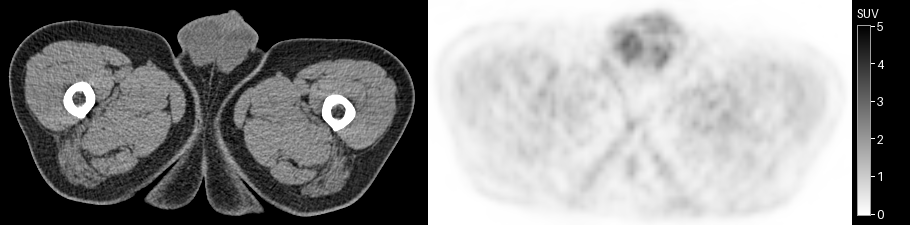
FDG PET/CT, axial slice; CT on the left, PET in inverted gray scale on the right.
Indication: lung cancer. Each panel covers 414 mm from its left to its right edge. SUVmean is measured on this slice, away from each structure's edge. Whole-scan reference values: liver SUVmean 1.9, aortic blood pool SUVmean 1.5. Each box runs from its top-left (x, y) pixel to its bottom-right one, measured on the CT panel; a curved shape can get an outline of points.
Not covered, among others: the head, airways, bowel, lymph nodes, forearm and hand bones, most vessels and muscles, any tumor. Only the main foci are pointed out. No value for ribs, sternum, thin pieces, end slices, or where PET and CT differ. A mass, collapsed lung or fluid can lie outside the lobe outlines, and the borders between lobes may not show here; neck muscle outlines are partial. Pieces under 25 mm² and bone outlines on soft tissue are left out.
Level of the upper thighs, below the pelvic bones.
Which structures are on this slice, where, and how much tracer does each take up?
Structures:
- Left gluteus maximus: (326, 171) to (340, 184)
- Right gluteus maximus: (64, 151) to (83, 176)
- Left femur: (322, 94) to (355, 130); SUVmean 0.6
- Right femur: (63, 82) to (94, 118); SUVmean 0.7